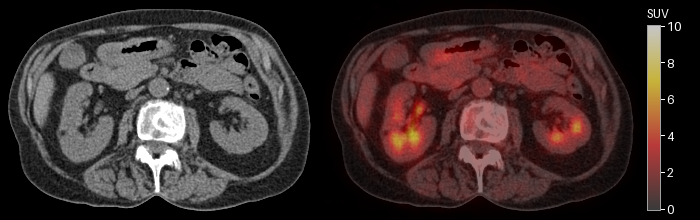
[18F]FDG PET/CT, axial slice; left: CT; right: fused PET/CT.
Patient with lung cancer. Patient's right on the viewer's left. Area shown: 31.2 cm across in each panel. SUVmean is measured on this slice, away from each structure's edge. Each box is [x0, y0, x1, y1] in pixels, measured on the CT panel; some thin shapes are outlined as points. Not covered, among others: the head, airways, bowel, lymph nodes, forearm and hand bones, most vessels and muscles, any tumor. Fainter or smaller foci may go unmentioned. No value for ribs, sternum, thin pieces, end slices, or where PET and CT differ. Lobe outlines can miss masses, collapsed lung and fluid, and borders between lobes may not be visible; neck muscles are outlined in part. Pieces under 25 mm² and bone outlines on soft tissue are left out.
Abdomen.
[{"structure": "gallbladder", "location": "[59, 45, 84, 67]", "uptake": "mean SUV 1.4"}, {"structure": "left kidney", "location": "[210, 97, 268, 153]", "uptake": "mean SUV 2.8"}, {"structure": "right kidney", "location": "[59, 82, 112, 161]", "uptake": "mean SUV 3.3"}, {"structure": "liver", "location": "[33, 72, 54, 125] and [129, 38, 140, 41]", "uptake": "mean SUV 1.8"}, {"structure": "pancreas", "location": "[110, 60, 151, 88]", "uptake": "mean SUV 2.2"}, {"structure": "stomach with its contents", "location": "[102, 37, 172, 64]", "uptake": "mean SUV 2.2; within 1 cm of its outline or inside it: SUV up to 4.0 here"}, {"structure": "aorta", "location": "[149, 77, 169, 96]", "uptake": "mean SUV 1.9"}, {"structure": "IVC", "location": "[125, 89, 137, 99]"}, {"structure": "left paraspinal muscles", "location": "[164, 165, 223, 199]", "uptake": "mean SUV 0.9"}, {"structure": "right paraspinal muscles", "location": "[88, 163, 151, 198]", "uptake": "mean SUV 1.0"}, {"structure": "left psoas muscle", "location": "[190, 114, 197, 145]"}, {"structure": "right psoas muscle", "location": "[118, 112, 131, 142]"}, {"structure": "vertebrae (parts of two levels)", "location": "[137, 102, 184, 143] and outline 139,148 146,151 154,160 165,154 170,157 170,164 163,164 159,168 158,192 154,186 150,165 140,161 and [168, 151, 181, 169]", "uptake": "mean SUV 1.9"}]
Increased uptake in or close to the left kidney lies at [228, 132, 239, 141] and [248, 120, 258, 133]; highest among them: SUV up to 5.8 here. On PET there is increased uptake at [67, 105, 99, 151] and [72, 113, 76, 119], in or next to the right kidney (highest among them: SUV up to 7.3 here).